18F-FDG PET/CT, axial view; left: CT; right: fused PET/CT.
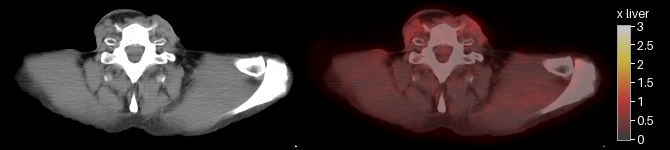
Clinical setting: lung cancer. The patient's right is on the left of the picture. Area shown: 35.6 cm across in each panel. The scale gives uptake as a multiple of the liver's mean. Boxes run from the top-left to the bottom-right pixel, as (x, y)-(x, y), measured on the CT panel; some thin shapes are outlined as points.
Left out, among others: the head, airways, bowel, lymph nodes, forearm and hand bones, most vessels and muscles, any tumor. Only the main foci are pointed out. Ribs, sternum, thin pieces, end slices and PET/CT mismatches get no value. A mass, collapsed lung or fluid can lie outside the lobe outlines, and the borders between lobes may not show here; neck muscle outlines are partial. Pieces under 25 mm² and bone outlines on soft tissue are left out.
Level of the thoracic inlet.
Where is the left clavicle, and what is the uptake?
At (237, 58)-(265, 75); mean uptake 0.2 times the liver's.
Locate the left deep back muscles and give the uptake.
At (138, 73)-(158, 105); mean uptake 0.3 times the liver's.
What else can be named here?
Vertebrae (parts of four levels): (116, 24)-(154, 34) and (105, 33)-(164, 53) and (101, 51)-(166, 82) and (130, 95)-(136, 111); mean uptake 0.3 times the liver's
Left rib: (164, 53)-(175, 60)
Right deep back muscles: (107, 68)-(127, 101); mean uptake 0.3 times the liver's
Left scapula: outline (269, 60) (285, 68) (282, 89) (268, 100) (236, 110) (263, 83)